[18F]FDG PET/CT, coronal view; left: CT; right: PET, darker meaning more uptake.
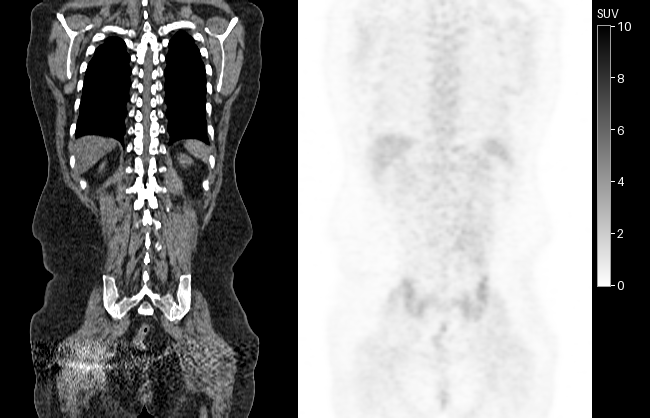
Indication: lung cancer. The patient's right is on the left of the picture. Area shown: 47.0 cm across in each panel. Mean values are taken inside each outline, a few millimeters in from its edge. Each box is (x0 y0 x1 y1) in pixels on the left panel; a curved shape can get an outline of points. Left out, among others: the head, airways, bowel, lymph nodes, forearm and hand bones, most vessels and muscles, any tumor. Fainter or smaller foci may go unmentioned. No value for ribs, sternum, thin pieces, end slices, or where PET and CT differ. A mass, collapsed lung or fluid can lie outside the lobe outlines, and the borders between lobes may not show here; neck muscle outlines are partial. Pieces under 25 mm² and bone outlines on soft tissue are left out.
The plane lies in the back part of the trunk.
[{"structure": "left kidney", "location": "(177 152 192 166)"}, {"structure": "right kidney", "location": "(98 161 105 171)"}, {"structure": "liver", "location": "(73 135 116 175)", "uptake": "SUVmean about 1.9"}, {"structure": "left lower lobe", "location": "(163 32 208 141)", "uptake": "SUVmean about 0.7"}, {"structure": "right lower lobe", "location": "(76 56 131 143)", "uptake": "SUVmean about 0.7"}, {"structure": "right upper lobe", "location": "(92 37 127 59)", "uptake": "SUVmean about 0.7"}, {"structure": "spleen", "location": "(184 141 209 162)", "uptake": "SUVmean about 2.1"}, {"structure": "left deep back muscles", "location": "(151 195 192 290) and (149 0 166 29)", "uptake": "SUVmean about 1.2"}, {"structure": "right deep back muscles", "location": "(104 201 143 293) and (123 0 142 35) and (104 199 113 211)", "uptake": "SUVmean about 0.8"}, {"structure": "left gluteus maximus", "location": "(179 292 234 410)", "uptake": "SUVmean about 0.8"}, {"structure": "right gluteus maximus", "location": "(56 285 112 417)", "uptake": "SUVmean about 0.8"}, {"structure": "left ilium", "location": "(172 274 190 320)", "uptake": "SUVmean about 2.3"}, {"structure": "right ilium", "location": "(102 276 117 316)", "uptake": "SUVmean about 2.2"}, {"structure": "sacrum", "location": "outline 145,283 153,294 158,294 159,298 165,294 171,296 175,304 170,311 173,320 169,320 162,309 154,305 151,301 151,296 145,291 137,303 130,306 118,318 118,309 115,304 120,302 124,296 131,298 137,294 and (137 304 152 314)", "uptake": "SUVmean about 2.0"}, {"structure": "left scapula", "location": "outline 234,17 236,17 236,21 222,41 223,65 218,91 217,84 220,78 222,63 221,45 218,37 210,35 206,30 210,34 219,36 224,33 229,22"}, {"structure": "right scapula", "location": "outline 58,13 63,17 67,27 73,32 79,32 82,28 84,30 86,26 89,26 89,29 77,33 72,39 69,51 69,78 66,64 70,37 57,18"}, {"structure": "vertebrae (parts of 18 levels)", "location": "(142 0 146 5) and (144 11 147 18) and (143 22 150 33) and (158 26 164 35) and (129 30 134 36) and (140 34 157 44) and (132 43 146 59) and (151 43 161 59) and (137 60 142 63) and (153 60 157 65) and (139 69 142 78) and (152 71 155 74) and (152 75 156 80) and (138 84 142 93) and (151 86 154 95) and (137 97 141 106) and (151 99 155 106) and (135 111 141 121) and (151 111 156 121) and (149 122 157 141) and (135 124 142 141) and (134 139 141 153) and (149 141 156 153) and (135 157 142 175) and (149 159 155 175) and outline 152,176 156,185 164,190 152,191 152,207 149,205 148,198 143,198 140,207 138,207 138,193 127,192 127,189 135,185 137,178 139,185 141,187 142,184 143,188 146,189 147,184 151,185 and (154 197 156 207) and (134 201 136 209) and (142 210 151 224) and (156 221 160 228) and (145 232 150 246) and (144 253 148 263) and (143 272 148 280)", "uptake": "SUVmean about 1.5"}, {"structure": "right ribs", "location": "(102 26 124 33) and (92 34 103 40) and (125 39 132 48) and (85 47 93 55) and (131 54 135 61) and (80 62 86 72) and (132 66 137 74) and (132 79 137 87) and (77 81 82 91) and (131 94 136 102) and (74 99 78 111) and (129 109 134 115) and (70 124 75 136) and (128 127 133 134) and (127 144 131 151) and (70 156 72 168) and (80 180 84 188)"}, {"structure": "left ribs", "location": "(166 21 195 31) and (193 34 202 42) and (162 39 167 46) and (200 49 207 57) and (159 54 163 61) and (157 66 161 76) and (206 66 211 74) and (156 81 161 91) and (207 82 211 93) and (156 94 161 102) and (206 103 209 115) and (157 111 162 117) and (208 126 212 140) and (159 126 163 132) and (159 146 164 153) and (210 156 213 166) and (203 180 207 188)"}]